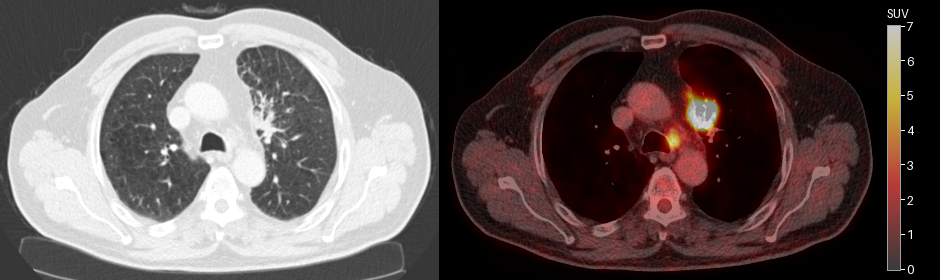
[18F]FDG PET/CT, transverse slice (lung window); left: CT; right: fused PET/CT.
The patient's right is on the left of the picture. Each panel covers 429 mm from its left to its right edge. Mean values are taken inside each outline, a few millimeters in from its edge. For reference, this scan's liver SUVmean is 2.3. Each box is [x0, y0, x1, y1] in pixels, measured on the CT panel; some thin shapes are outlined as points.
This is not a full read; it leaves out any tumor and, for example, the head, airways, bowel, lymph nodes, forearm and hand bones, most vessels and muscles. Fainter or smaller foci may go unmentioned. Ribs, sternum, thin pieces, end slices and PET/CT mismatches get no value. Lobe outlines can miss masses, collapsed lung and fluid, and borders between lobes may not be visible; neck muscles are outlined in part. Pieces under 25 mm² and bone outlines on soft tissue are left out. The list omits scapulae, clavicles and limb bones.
Thoracic level.
Left lower lobe [251, 172, 329, 220]: SUVmean 0.3, well below the liver. Left upper lobe [236, 44, 336, 176]: SUVmean 0.4, well below the liver. Right upper lobe, [100, 54, 210, 222], SUVmean 0.3, well below the liver. Aorta [185, 83, 227, 119] and [233, 149, 264, 185]: SUVmean 1.7, below the liver. The left deep back muscles are at [226, 221, 262, 244], SUVmean 0.8. Right deep back muscles, [183, 221, 215, 245], SUVmean 0.9. Sternum at [198, 35, 222, 49]. Vertebrae (parts of two levels), [200, 168, 242, 225] and [217, 232, 222, 239], SUVmean 1.8. The right ribs are at [91, 117, 102, 184] and [112, 203, 138, 225] and [151, 220, 175, 236]. The left ribs are at outline 308,64 312,64 332,89 339,104 341,120 331,107 330,98 and [336, 141, 349, 190] and outline 328,203 332,203 332,207 319,222 305,230 297,230 305,222 306,217.
A focus of increased uptake lies in the chest, left of the midline, next to the left upper lobe, at [242, 90, 276, 132]; peak above SUV 7, the top of the scale. Focal uptake in the chest, near the midline, at [222, 129, 238, 148]: peak SUV 6.4 in this picture.